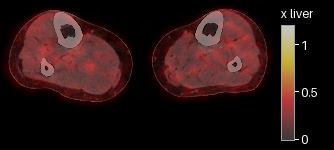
PET/CT with FDG, transverse slice; fused image.
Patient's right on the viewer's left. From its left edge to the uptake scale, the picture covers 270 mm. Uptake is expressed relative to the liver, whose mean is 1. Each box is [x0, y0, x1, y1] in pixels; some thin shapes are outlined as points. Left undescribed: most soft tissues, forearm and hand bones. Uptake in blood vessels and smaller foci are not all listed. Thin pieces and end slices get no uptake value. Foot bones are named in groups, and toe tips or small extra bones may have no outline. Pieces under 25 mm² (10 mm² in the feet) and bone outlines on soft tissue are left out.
Lower legs.
Left fibula at [227, 56, 242, 72]. Right fibula at [40, 57, 53, 75]. The left tibia is at [195, 10, 223, 46], about 0.1 x liver. Right tibia [54, 11, 82, 47]: about 0.1 x liver.